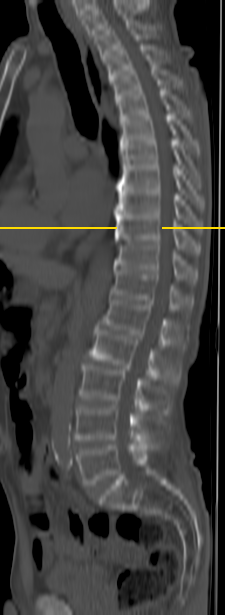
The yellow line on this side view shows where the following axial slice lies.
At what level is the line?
The line crosses the T10 vertebral body.
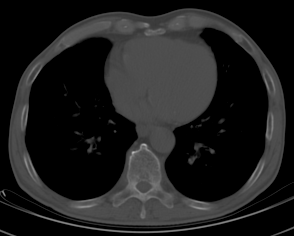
Axial CT, bone window.
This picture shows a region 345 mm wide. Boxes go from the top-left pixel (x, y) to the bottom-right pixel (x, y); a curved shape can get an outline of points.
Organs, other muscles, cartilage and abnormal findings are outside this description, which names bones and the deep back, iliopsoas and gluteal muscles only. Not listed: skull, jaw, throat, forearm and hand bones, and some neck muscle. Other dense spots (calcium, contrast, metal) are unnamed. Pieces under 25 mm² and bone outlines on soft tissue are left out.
Part of T9: (141, 208) to (145, 218). T10 vertebra at (112, 148) to (172, 207). Left 7th rib: (263, 71) to (274, 94). Left 8th rib at (266, 114) to (272, 140). Left 9th rib at (247, 161) to (263, 187). Left 10th rib: (183, 199) to (217, 210). Right 7th rib: (26, 63) to (41, 83). Right 8th rib: (21, 105) to (27, 130). The right 9th rib is at (24, 154) to (38, 182). Right 10th rib at (73, 197) to (101, 208). The left deep back muscles are at (147, 201) to (188, 218). The right deep back muscles are at (100, 201) to (139, 218).